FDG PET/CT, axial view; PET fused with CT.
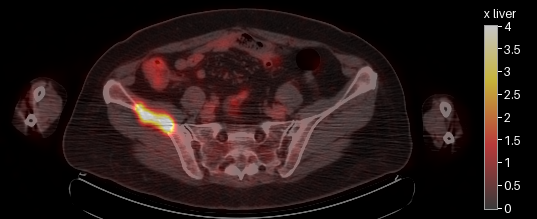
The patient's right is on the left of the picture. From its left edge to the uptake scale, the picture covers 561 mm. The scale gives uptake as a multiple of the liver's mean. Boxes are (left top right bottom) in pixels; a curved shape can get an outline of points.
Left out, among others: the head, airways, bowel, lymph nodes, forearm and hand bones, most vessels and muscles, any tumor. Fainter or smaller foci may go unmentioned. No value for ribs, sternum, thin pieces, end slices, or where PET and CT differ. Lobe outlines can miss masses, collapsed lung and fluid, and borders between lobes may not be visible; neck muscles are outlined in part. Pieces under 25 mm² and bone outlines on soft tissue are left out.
The slice passes through the pelvis.
On this slice:
Left iliac artery: (275 103 280 107)
Right iliac artery: (207 95 216 105)
Left iliac vein: (267 106 284 118)
Right iliac vein: (201 105 213 117)
Left deep back muscles: (247 174 272 184)
Right deep back muscles: (210 172 236 185); mean uptake 0.4 times the liver's
Left gluteus maximus: (297 141 346 175); mean uptake 0.2 times the liver's
Right gluteus maximus: outline 135,146 144,147 172,161 187,180 177,179 144,163 133,154 132,149; mean uptake 0.3 times the liver's
Left gluteus medius: outline 367,92 373,94 373,106 368,119 361,126 337,137 317,151 306,154 306,148 321,123; mean uptake 0.2 times the liver's
Right gluteus medius: outline 110,105 123,108 163,135 174,147 176,156 169,157 117,130 108,118 107,109; mean uptake 0.3 times the liver's
Left psoas: (276 85 301 111); mean uptake 0.2 times the liver's
Left iliacus: outline 347,83 345,93 333,104 310,115 304,117 300,115 302,109 334,95
Right iliopsoas: (136 87 205 122); mean uptake 0.4 times the liver's outside the focus
Left ilium: outline 364,67 370,68 376,75 374,88 346,101 321,119 312,129 297,165 290,174 283,177 279,170 285,164 294,123 333,106 344,96; mean uptake 0.4 times the liver's
Right ilium: (168 124 201 178) and (103 80 139 110); mean uptake 0.6 times the liver's
Sacrum: (187 122 293 178); mean uptake 0.5 times the liver's
Focal uptake at the edge of the right iliopsoas, at (135 103 173 133): peak above 4 times the liver's mean, the top of the scale.